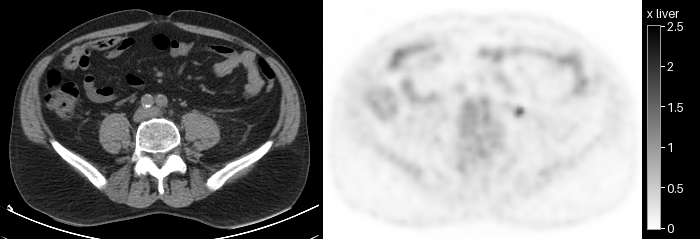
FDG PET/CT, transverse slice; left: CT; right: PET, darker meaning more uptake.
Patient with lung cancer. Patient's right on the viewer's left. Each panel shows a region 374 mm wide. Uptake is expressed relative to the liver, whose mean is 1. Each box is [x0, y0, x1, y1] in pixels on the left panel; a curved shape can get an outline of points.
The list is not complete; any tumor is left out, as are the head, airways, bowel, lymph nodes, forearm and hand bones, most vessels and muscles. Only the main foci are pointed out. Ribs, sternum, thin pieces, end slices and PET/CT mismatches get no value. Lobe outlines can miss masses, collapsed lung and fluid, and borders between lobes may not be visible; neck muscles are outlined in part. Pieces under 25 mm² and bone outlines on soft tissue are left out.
Level of the iliac crests.
| Structure | Location | Uptake |
|---|---|---|
| left common iliac artery | [155, 94, 166, 107] | - |
| right common iliac artery | [141, 94, 153, 107] | - |
| left common iliac vein | [147, 108, 160, 116] | - |
| right common iliac vein | [133, 109, 146, 121] | - |
| left deep back muscles | [167, 173, 205, 205] | mean uptake 0.2 times the liver's |
| right deep back muscles | [107, 170, 154, 205] | mean uptake 0.3 times the liver's |
| left psoas | [182, 113, 217, 150] | mean uptake 0.2 times the liver's |
| right psoas | [101, 115, 130, 152] | mean uptake 0.3 times the liver's |
| left ilium | outline 268,142 271,144 263,155 234,172 219,187 214,188 208,184 214,174 | mean uptake 0.4 times the liver's |
| right ilium | outline 54,142 94,168 104,179 104,183 100,187 96,186 57,152 52,144 | mean uptake 0.5 times the liver's |
| vertebrae (parts of two levels) | [132, 119, 179, 160] and [170, 156, 185, 172] and outline 170,159 175,161 179,169 169,172 161,179 161,193 158,190 159,180 148,171 141,172 140,167 145,160 149,160 159,170 and [135, 160, 143, 172] | mean uptake 0.7 times the liver's |